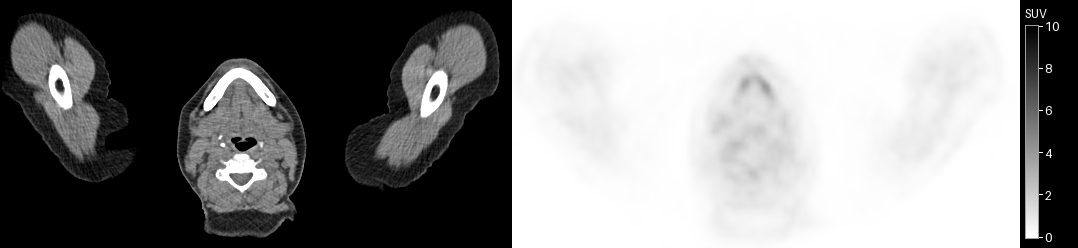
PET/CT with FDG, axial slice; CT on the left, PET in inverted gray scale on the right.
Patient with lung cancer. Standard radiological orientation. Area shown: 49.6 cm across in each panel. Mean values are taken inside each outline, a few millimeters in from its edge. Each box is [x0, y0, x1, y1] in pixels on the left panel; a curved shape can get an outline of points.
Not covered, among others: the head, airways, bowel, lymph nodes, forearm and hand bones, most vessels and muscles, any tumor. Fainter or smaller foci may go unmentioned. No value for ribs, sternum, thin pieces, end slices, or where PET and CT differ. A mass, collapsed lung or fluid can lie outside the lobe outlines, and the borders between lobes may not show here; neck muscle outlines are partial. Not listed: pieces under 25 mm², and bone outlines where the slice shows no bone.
Level of the middle cervical spine.
Structures:
Left deep back muscles (part): [249, 187, 262, 201]
Left humerus: [420, 72, 446, 118]; SUVmean 0.8
Right humerus: [49, 65, 72, 109]; SUVmean 0.7
Cervical vertebrae (parts of two levels): [235, 154, 248, 158] and [216, 160, 265, 191]